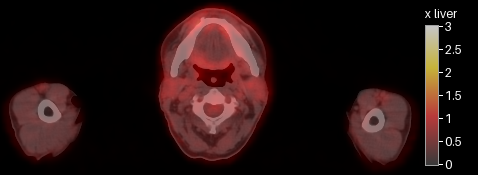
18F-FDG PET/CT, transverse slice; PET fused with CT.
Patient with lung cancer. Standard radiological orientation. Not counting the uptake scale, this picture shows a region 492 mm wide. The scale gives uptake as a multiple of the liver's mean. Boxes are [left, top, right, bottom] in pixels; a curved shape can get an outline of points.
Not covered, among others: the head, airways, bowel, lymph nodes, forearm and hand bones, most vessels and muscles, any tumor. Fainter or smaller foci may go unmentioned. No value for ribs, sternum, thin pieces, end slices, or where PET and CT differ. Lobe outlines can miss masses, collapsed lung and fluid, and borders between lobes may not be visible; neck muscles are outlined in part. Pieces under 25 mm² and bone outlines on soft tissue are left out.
Level of the upper cervical spine.
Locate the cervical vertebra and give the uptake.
Outline 211,89 216,89 225,103 229,104 232,98 237,102 233,112 214,128 214,133 210,132 205,122 193,111 191,102 194,96 201,102; mean uptake 0.7 times the liver's.
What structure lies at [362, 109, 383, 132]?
Left humerus, mean uptake 0.2 times the liver's.
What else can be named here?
Right humerus: [38, 100, 60, 122]; mean uptake 0.2 times the liver's